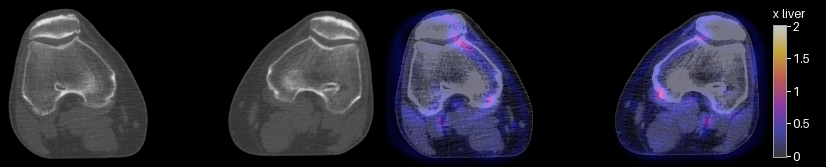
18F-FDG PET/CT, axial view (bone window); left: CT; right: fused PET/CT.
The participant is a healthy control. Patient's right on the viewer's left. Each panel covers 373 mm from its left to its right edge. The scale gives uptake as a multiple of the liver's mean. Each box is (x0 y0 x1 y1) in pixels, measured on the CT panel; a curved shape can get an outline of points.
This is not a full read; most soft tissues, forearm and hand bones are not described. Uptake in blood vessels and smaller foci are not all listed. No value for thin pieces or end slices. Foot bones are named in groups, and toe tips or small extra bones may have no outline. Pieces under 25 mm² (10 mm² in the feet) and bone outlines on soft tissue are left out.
At or near the knees.
Outlined structures:
Left femur: (266 35 361 114); about 0.1 x liver
Right femur: (22 36 115 115); about 0.2 x liver
Left kneecap: (310 15 358 40); about 0.1 x liver
Right kneecap: (29 14 79 39); about 0.2 x liver